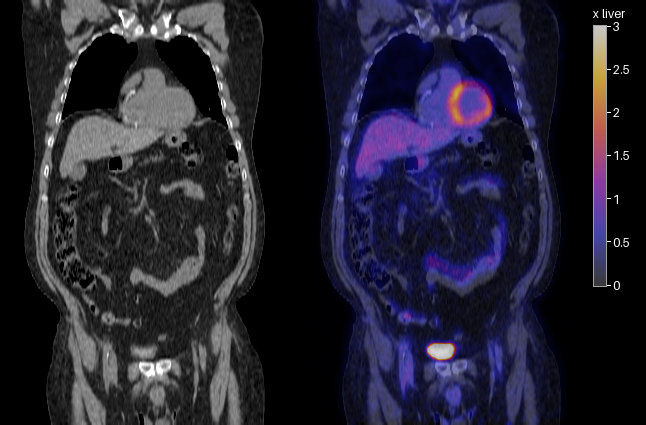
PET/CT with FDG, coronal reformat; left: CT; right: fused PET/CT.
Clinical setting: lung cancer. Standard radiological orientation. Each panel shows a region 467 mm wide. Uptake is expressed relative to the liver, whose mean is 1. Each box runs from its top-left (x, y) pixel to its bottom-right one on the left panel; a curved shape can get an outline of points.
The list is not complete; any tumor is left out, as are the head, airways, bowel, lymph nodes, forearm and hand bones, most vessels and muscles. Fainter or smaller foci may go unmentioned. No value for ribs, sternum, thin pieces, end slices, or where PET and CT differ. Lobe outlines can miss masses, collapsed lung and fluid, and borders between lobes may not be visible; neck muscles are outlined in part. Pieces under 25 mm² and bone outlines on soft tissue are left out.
The plane lies in the front part of the trunk.
Bladder (132, 347) to (152, 358): peak above the display maximum of 3 x liver. Gallbladder, (70, 162) to (85, 180), about 0.8 x liver. The liver is at (60, 116) to (163, 177), here 0.9 times the whole liver's mean. The middle lobe of the right lung is at (63, 78) to (119, 115), about 0.2 x liver. Upper lobe of the left lung (157, 37) to (226, 124): about 0.2 x liver. The upper lobe of the right lung is at (72, 34) to (136, 80), about 0.2 x liver. The pancreas is at (150, 156) to (162, 161) and (144, 159) to (148, 165). Stomach with its contents (165, 131) to (186, 146) and (120, 156) to (132, 168): about 0.6 x liver. The heart muscle is at (152, 87) to (196, 127), about 1.9 x liver. Right atrium, (118, 78) to (132, 121), about 0.5 x liver. Left ventricle, (162, 91) to (190, 124), about 0.9 x liver. The right ventricle is at (129, 72) to (165, 127), about 0.7 x liver. Left femoral artery at (199, 344) to (205, 368). Right external iliac or femoral artery at (102, 344) to (110, 380). The left femoral vein is at (194, 356) to (197, 361). The right femoral vein is at (109, 350) to (116, 377). The pulmonary artery is at (150, 69) to (159, 74). Left iliopsoas muscle at (213, 322) to (222, 352). Right iliopsoas muscle, (79, 331) to (96, 368), about 0.3 x liver. The left pubic bone near the pubic tubercle is at (157, 359) to (170, 374). Right pubic bone near the pubic tubercle (139, 362) to (153, 374): about 0.4 x liver. Left clavicle at (164, 16) to (170, 27). Right clavicle (119, 12) to (134, 27): about 0.3 x liver. Sternum: (132, 25) to (144, 36) and (150, 25) to (157, 36). Right ribs at (92, 34) to (100, 40) and (79, 50) to (82, 52) and (70, 62) to (75, 68) and (64, 78) to (69, 83) and (61, 94) to (66, 102) and (56, 112) to (60, 121) and (48, 137) to (52, 146) and (45, 166) to (47, 177). Left ribs at (188, 34) to (195, 40) and (204, 50) to (209, 55) and (213, 66) to (218, 71) and (217, 81) to (221, 90) and (221, 100) to (224, 108) and (226, 119) to (231, 127) and (236, 141) to (240, 149) and (243, 172) to (245, 177).